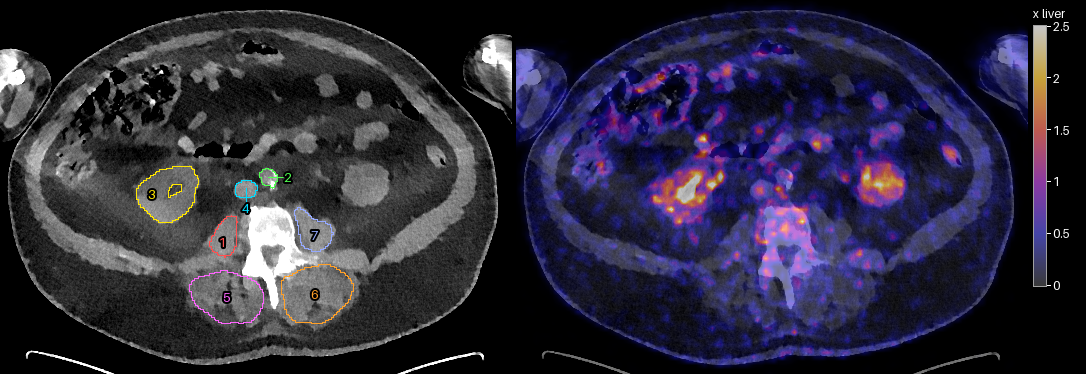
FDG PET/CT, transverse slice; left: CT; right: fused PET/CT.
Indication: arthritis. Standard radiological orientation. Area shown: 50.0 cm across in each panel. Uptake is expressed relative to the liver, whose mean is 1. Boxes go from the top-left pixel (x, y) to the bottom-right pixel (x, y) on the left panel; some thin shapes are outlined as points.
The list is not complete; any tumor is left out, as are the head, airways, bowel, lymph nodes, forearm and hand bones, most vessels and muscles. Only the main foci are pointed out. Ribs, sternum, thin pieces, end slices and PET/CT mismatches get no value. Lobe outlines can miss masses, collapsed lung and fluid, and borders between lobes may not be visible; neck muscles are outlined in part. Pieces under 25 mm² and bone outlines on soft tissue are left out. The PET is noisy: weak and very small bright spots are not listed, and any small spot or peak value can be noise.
Abdomen.
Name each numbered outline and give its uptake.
1: right psoas, mean uptake 0.3 times the liver's
2: aorta, mean uptake 0.8 times the liver's
3: right kidney, mean uptake 1.4 times the liver's
4: inferior vena cava, mean uptake 0.9 times the liver's
5: right deep back muscles, mean uptake 0.2 times the liver's
6: left deep back muscles, mean uptake 0.3 times the liver's
7: left psoas, mean uptake 0.3 times the liver's
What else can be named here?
Left kidney: (342, 163) to (387, 205); mean uptake 1.5 times the liver's
Vertebrae (parts of two levels): (242, 208) to (317, 274) and outline (259, 261) (274, 278) (277, 289) (275, 306) (270, 300) (267, 281) (261, 276) (252, 274) and (276, 261) to (289, 273); mean uptake 0.9 times the liver's
On PET there is increased uptake at (347, 172) to (353, 181) and (357, 181) to (367, 189), in or next to the left kidney (highest among them: peak above 2.5 times the liver's mean, the top of the scale). Increased uptake in or close to the right kidney lies at (160, 173) to (184, 202), (192, 181) to (200, 188) and (201, 172) to (206, 181); brightest of these: peak above 2.5 times the liver's mean, the top of the scale.